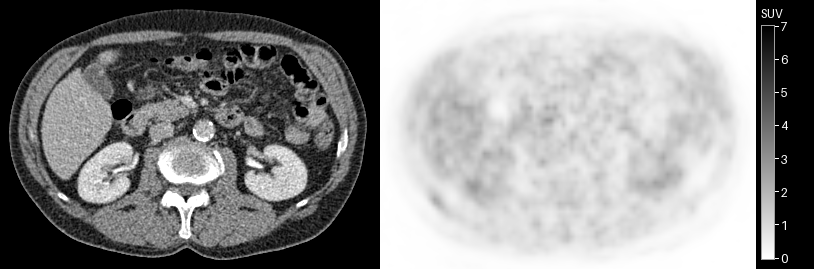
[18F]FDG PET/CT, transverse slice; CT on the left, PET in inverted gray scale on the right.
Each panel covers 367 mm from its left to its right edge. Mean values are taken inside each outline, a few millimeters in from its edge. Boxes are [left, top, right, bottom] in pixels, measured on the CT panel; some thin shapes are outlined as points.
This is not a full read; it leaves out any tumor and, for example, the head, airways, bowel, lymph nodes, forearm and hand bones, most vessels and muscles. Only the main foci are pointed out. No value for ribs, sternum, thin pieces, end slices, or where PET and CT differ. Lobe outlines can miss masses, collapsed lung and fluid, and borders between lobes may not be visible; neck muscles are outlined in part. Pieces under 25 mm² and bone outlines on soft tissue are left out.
Abdomen.
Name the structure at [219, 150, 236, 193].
Left psoas, SUVmean about 0.9.
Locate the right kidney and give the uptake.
At [77, 141, 132, 202]; SUVmean about 1.8.
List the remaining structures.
Right psoas: [140, 150, 156, 189]; SUVmean about 0.8
Gallbladder: [83, 63, 113, 97]; SUVmean about 1.1
Right rib: [57, 194, 67, 199]
Inferior vena cava: [150, 123, 173, 139]; SUVmean about 1.6
Liver: [40, 69, 112, 179] and [99, 50, 118, 63]; SUVmean about 1.8
Pancreas: [147, 100, 187, 120]; SUVmean about 1.6
Right deep back muscles: [99, 203, 178, 245]; SUVmean about 0.9
Left ribs: [337, 130, 347, 156] and [297, 200, 307, 205]
Aorta: [193, 120, 215, 140]; SUVmean about 1.1
Left kidney: [245, 144, 306, 200]; SUVmean about 1.7
Vertebrae (parts of two levels): outline 167,157 169,163 167,166 176,177 198,180 206,177 211,167 215,169 216,176 198,183 190,180 173,182 160,171 159,161 and [160, 190, 170, 205] and [200, 190, 209, 205] and outline 173,194 183,198 184,203 196,195 203,200 201,205 194,206 190,212 189,237 180,236 182,217 179,209 175,205 167,205 168,198; SUVmean about 1.3
Left deep back muscles: [194, 204, 270, 243]; SUVmean about 0.9